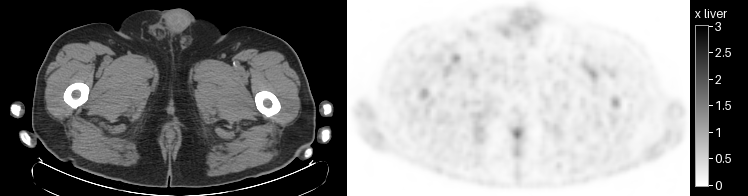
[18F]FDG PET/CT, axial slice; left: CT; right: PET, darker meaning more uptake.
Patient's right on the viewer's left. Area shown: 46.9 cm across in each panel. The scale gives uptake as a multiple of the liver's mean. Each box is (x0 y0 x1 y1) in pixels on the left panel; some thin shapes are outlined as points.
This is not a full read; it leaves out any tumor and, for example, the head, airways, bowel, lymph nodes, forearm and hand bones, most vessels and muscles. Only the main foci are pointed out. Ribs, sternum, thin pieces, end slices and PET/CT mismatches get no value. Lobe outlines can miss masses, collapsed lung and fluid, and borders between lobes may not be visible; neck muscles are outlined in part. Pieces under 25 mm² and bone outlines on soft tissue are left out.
Level of the upper thighs, below the pelvic bones.
The left gluteus maximus is at (210 125 276 172), mean uptake 0.2 times the liver's. Right gluteus maximus, (68 120 135 163), mean uptake 0.3 times the liver's. The left femur is at (255 91 280 116), mean uptake 0.5 times the liver's. Right femur, (64 82 88 108), mean uptake 0.5 times the liver's.